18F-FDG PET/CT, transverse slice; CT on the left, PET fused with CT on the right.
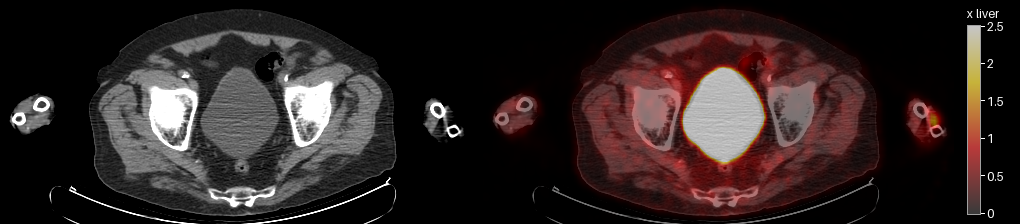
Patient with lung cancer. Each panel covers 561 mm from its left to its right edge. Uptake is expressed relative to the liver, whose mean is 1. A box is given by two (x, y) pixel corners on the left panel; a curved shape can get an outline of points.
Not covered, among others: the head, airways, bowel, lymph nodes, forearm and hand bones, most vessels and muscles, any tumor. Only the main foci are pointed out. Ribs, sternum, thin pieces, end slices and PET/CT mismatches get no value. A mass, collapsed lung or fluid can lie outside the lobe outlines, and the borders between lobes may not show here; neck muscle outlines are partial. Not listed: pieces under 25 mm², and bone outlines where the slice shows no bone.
The slice passes through the pelvis.
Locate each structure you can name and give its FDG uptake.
On this slice:
Urinary bladder: (202, 68)-(277, 153); peak above 2.5 times the liver's mean, the top of the scale
Left external iliac or femoral artery: (281, 73)-(288, 80)
Right external iliac or femoral artery: (178, 71)-(188, 77)
Left external iliac or femoral vein: (279, 76)-(286, 86)
Right external iliac or femoral vein: (188, 79)-(197, 89)
Left gluteus maximus: outline (365, 137) (367, 140) (358, 153) (360, 160) (357, 164) (343, 168) (338, 173) (324, 170) (315, 183) (284, 198) (277, 195) (280, 187) (301, 175) (327, 147) (344, 140); mean uptake 0.3 times the liver's
Right gluteus maximus: outline (119, 148) (142, 150) (157, 155) (175, 174) (200, 187) (206, 197) (198, 199) (180, 191) (154, 186) (150, 180) (151, 172) (130, 172) (125, 168); mean uptake 0.3 times the liver's
Left gluteus medius: (324, 88)-(376, 146); mean uptake 0.4 times the liver's
Right gluteus medius: (103, 100)-(138, 148); mean uptake 0.4 times the liver's
Left gluteus minimus: outline (347, 85) (354, 87) (352, 102) (337, 127) (321, 139); mean uptake 0.2 times the liver's
Right gluteus minimus: (124, 94)-(156, 140); mean uptake 0.4 times the liver's
Left iliopsoas: (297, 65)-(344, 85); mean uptake 0.3 times the liver's
Right iliopsoas: (137, 70)-(184, 89); mean uptake 0.5 times the liver's
Left ilium and acetabulum: (285, 82)-(332, 146); mean uptake 0.1 times the liver's
Right ilium and acetabulum: (149, 86)-(196, 150); mean uptake 0.3 times the liver's
Sacrum: (209, 187)-(274, 206); mean uptake 0.5 times the liver's